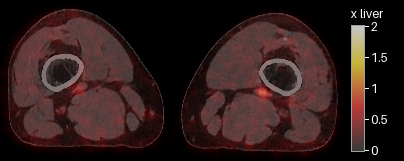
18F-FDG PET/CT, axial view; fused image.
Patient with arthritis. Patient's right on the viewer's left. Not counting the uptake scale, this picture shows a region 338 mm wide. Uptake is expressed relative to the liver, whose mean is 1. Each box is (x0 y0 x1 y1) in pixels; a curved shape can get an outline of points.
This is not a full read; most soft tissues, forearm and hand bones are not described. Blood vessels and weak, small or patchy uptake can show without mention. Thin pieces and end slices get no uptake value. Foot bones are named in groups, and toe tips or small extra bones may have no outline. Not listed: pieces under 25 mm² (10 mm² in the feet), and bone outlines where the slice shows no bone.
Thigh level.
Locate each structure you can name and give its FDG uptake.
Anatomy and uptake:
Left femur: (259 57 301 95); about 0.1 x liver
Right femur: (41 53 83 91); about 0.1 x liver